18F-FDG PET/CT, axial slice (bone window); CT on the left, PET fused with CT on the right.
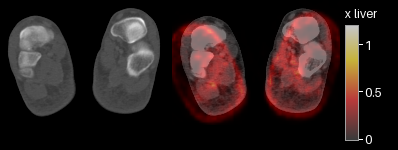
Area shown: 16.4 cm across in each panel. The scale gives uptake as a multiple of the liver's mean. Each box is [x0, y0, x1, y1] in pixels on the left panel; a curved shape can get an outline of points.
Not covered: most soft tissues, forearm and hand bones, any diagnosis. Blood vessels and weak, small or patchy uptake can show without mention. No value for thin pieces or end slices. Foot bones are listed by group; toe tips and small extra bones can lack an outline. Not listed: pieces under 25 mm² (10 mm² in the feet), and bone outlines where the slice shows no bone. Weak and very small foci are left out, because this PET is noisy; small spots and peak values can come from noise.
The slice passes through the ankles or feet.
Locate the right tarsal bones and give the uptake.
At [18, 23, 54, 78]; about 0.2 x liver.
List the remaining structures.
Left tarsal bones: [111, 17, 153, 77]; about 0.1 x liver